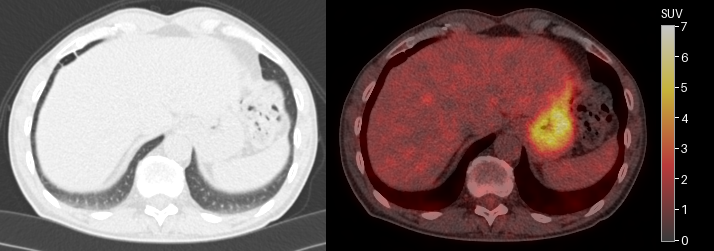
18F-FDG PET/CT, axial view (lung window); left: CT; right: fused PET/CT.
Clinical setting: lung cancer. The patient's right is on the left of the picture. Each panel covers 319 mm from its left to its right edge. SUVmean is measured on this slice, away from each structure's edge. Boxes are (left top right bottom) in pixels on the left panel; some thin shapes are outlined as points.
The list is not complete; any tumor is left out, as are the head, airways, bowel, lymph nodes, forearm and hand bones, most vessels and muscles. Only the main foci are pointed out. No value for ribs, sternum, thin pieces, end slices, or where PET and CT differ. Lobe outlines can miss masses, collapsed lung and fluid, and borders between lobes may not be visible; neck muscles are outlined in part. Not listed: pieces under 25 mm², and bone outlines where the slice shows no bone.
Lower chest and upper abdomen.
[{"structure": "liver", "location": "(37 36 242 189)", "uptake": "SUVmean 1.5"}, {"structure": "left lower lobe", "location": "outline 282,76 287,76 296,104 293,160 284,183 261,206 244,212 218,214 200,206 192,198 185,177 192,151 202,178 223,193 247,193 265,187 288,163 291,119 282,88 270,80", "uptake": "SUVmean 0.7"}, {"structure": "right lower lobe", "location": "outline 71,53 74,54 73,60 63,64 54,74 34,125 37,164 52,185 69,193 107,190 120,180 138,148 162,136 162,140 137,162 127,197 108,209 74,207 55,198 41,183 32,157 31,127 35,107 55,65 and (75 44 91 53)", "uptake": "SUVmean 0.7"}, {"structure": "left upper lobe", "location": "(259 54 285 80)"}, {"structure": "spleen", "location": "(212 141 285 190)", "uptake": "SUVmean 1.4"}, {"structure": "stomach", "location": "(183 99 244 160)", "uptake": "SUVmean 4.0"}, {"structure": "aorta", "location": "(163 134 191 160)", "uptake": "SUVmean 0.9"}, {"structure": "inferior vena cava", "location": "(140 121 145 127)"}, {"structure": "left deep back muscles", "location": "(165 213 217 234)", "uptake": "SUVmean 0.7"}, {"structure": "right deep back muscles", "location": "(108 211 154 232)", "uptake": "SUVmean 0.7"}, {"structure": "vertebrae (parts of two levels)", "location": "(142 156 181 172) and (138 184 181 195) and (145 205 176 224)"}, {"structure": "right ribs", "location": "(58 37 82 57) and (32 82 45 100) and (25 116 31 133) and (26 151 33 172) and (43 190 57 206) and (91 213 110 218)"}, {"structure": "left ribs", "location": "(254 39 279 61) and (294 88 302 107) and (294 128 299 146) and (289 164 296 181) and (255 199 273 215) and (202 215 221 221)"}]